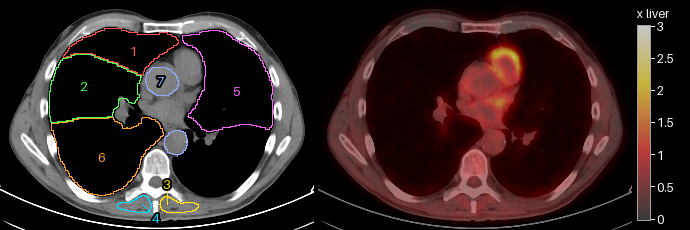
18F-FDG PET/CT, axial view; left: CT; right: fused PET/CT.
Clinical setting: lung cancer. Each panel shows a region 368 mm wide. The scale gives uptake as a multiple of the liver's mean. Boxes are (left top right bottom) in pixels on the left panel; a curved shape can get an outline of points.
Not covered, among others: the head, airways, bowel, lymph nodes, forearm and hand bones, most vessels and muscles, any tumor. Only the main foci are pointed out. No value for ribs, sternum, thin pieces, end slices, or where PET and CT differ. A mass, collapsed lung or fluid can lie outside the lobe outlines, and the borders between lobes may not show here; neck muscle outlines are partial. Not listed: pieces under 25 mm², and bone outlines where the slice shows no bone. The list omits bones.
Chest.
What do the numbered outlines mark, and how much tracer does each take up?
1: right upper lobe, mean uptake 0.2 times the liver's
2: right middle lobe, mean uptake 0.2 times the liver's
3: left deep back muscles, mean uptake 0.5 times the liver's
4: right deep back muscles, mean uptake 0.5 times the liver's
5: left upper lobe, mean uptake 0.2 times the liver's
6: right lower lobe, mean uptake 0.2 times the liver's
7: aorta, mean uptake 0.7 times the liver's
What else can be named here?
Left lower lobe: (173 125 269 197) and (186 117 203 134); mean uptake 0.2 times the liver's
Left atrium: (152 100 182 119); mean uptake 0.7 times the liver's
Junction of the right ventricular outflow tract and the main pulmonary artery: (173 49 200 85); mean uptake 1.2 times the liver's
Pulmonary artery: (207 135 214 142)